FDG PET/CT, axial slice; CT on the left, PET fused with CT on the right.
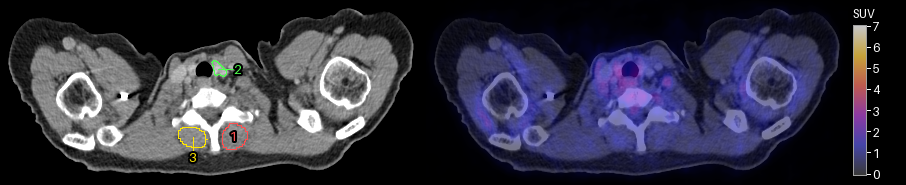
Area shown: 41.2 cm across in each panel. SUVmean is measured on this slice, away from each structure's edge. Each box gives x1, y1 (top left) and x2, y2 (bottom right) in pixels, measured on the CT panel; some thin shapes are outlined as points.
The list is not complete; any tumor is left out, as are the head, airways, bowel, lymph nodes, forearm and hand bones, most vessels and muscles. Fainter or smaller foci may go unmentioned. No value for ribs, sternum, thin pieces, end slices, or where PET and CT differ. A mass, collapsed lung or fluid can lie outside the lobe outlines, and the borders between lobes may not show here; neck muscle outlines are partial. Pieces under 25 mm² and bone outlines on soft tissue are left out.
Lower neck and top of the chest.
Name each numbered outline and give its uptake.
1: left deep back muscles, SUVmean about 1.0
2: left thyroid lobe
3: right deep back muscles, SUVmean about 1.1
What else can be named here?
Right thyroid lobe: x1=187 y1=63 x2=195 y2=77
Left clavicle: x1=297 y1=110 x2=321 y2=131; SUVmean about 1.0
Right clavicle: x1=98 y1=126 x2=122 y2=144; SUVmean about 0.7
Left humerus: x1=320 y1=57 x2=370 y2=108; SUVmean about 0.5
Right humerus: x1=56 y1=72 x2=100 y2=119; SUVmean about 0.6
Left scapula: x1=337 y1=116 x2=364 y2=138; SUVmean about 0.5
Right scapula: x1=64 y1=133 x2=94 y2=150; SUVmean about 0.5
Vertebrae (parts of two levels): x1=191 y1=88 x2=225 y2=107 and x1=180 y1=100 x2=187 y2=107 and x1=220 y1=108 x2=251 y2=121 and x1=172 y1=111 x2=202 y2=126 and outline 189,117 196,117 197,119 202,120 203,122 207,123 209,127 213,127 214,125 216,125 217,123 219,123 223,119 225,119 222,120 221,124 217,128 216,141 217,142 217,146 219,147 219,149 216,150 212,149 211,134 209,133 209,131 205,127 202,126 202,123 201,122 188,122 186,121 186,119 188,119; SUVmean about 2.0